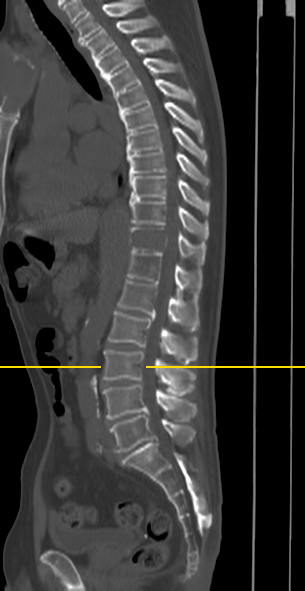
Sagittal CT along the spine; the yellow line, broken over the vertebra, marks the level of the next picture.
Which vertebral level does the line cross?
The slice is at L3.
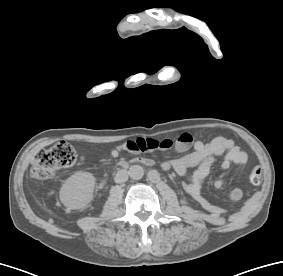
Transverse CT slice, soft-tissue window.
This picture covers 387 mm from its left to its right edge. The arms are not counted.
Cross-sectional areas at the third lumbar vertebra:
Visceral fat: 157 cm²
Skeletal muscle: 151 cm², mean density 16 HU
Subcutaneous fat: 86 cm², mean density -86 HU